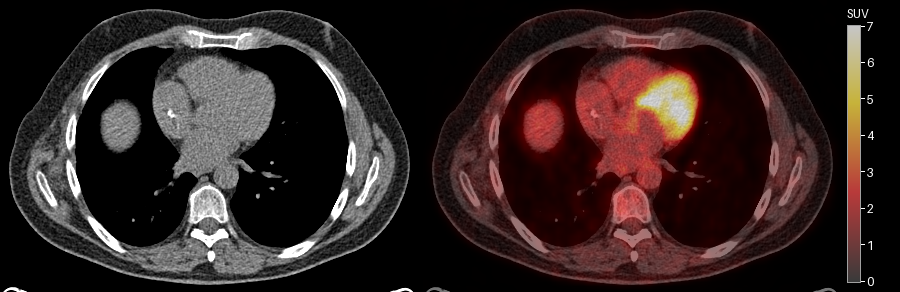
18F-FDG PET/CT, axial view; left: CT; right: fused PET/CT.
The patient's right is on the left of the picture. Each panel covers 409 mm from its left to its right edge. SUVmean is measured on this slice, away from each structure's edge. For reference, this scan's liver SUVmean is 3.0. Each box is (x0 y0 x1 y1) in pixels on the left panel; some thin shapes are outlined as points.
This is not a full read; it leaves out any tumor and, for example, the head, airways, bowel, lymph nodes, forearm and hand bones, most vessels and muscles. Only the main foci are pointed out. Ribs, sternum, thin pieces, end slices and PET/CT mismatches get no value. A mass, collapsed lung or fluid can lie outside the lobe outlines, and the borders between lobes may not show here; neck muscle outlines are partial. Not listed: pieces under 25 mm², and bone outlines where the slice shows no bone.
Lower chest and upper abdomen.
| Structure | Location | Uptake |
|---|---|---|
| liver | (103 104 136 145) | - |
| left lower lobe | (231 149 345 246) | SUVmean about 0.5, well below the liver |
| right lower lobe | (75 103 196 245) | SUVmean about 0.6, well below the liver |
| right middle lobe | (85 47 171 109) | SUVmean about 0.4, well below the liver |
| left upper lobe | (226 46 347 156) | SUVmean about 0.4, well below the liver |
| myocardium | (212 70 277 139) | SUVmean about 5.7, above the liver |
| left atrium | (183 120 241 165) | SUVmean about 1.9, below the liver |
| right atrium | (152 86 190 139) | SUVmean about 2.0, below the liver |
| left ventricle | (209 86 261 131) | SUVmean about 4.3, above the liver |
| right ventricle | (180 57 242 100) | SUVmean about 2.1, below the liver |
| aorta | (214 164 237 188) and (194 107 204 120) | SUVmean about 1.9, below the liver |
| left deep back muscles | (215 241 257 266) | SUVmean about 0.9 |
| right deep back muscles | (160 240 204 263) | SUVmean about 0.9 |
| left scapula | outline 375,158 378,160 376,177 364,200 360,204 356,204 | - |
| right scapula | (37 173 56 205) | - |
| sternum | (197 33 240 47) | - |
| vertebrae (parts of two levels) | (191 186 227 222) and (191 232 227 246) and (208 251 213 260) | SUVmean about 2.0 |
| right ribs | (83 66 105 102) and (66 115 74 149) and (68 161 79 197) and outline 89,218 96,221 125,251 115,250 101,239 94,230 | - |
| left ribs | (319 61 345 108) and (346 143 354 176) and (331 190 347 219) and (278 243 311 257) | - |